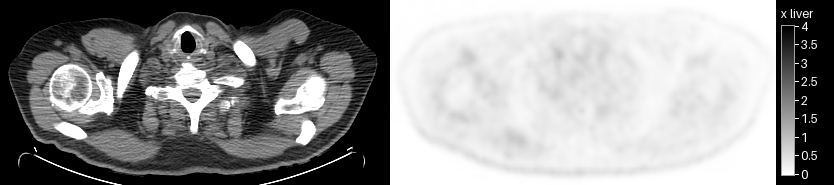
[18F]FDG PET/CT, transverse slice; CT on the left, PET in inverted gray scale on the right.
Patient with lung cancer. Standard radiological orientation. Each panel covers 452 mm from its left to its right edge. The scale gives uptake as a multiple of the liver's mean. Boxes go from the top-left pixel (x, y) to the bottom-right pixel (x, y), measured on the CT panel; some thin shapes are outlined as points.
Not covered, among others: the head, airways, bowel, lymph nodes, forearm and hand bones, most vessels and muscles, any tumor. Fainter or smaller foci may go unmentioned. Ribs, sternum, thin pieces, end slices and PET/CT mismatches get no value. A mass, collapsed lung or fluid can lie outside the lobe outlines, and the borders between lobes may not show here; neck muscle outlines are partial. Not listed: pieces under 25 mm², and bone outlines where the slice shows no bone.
Lower neck and top of the chest.
| Structure | Location | Uptake |
|---|---|---|
| left deep back muscles | (201, 103) to (223, 133) | mean uptake 0.4 times the liver's |
| right deep back muscles | (159, 102) to (186, 130) | mean uptake 0.4 times the liver's |
| left clavicle | (235, 42) to (254, 65) | - |
| right clavicle | (118, 53) to (137, 96) | - |
| left humerus | (300, 75) to (325, 97) | - |
| right humerus | (49, 64) to (92, 111) | mean uptake 0.3 times the liver's |
| left scapula | (275, 88) to (323, 115) and (297, 119) to (315, 143) | mean uptake 0.4 times the liver's |
| right scapula | (76, 73) to (113, 114) and (55, 122) to (85, 138) | mean uptake 0.4 times the liver's |
| vertebrae (parts of three levels) | (174, 64) to (205, 84) and outline (204, 80) (210, 85) (216, 85) (221, 92) (200, 110) (195, 132) (190, 129) (190, 113) (180, 101) (173, 98) (160, 100) (153, 96) (156, 88) (177, 89) (182, 85) (185, 86) (180, 89) (182, 96) (189, 103) (195, 103) (201, 97) (202, 91) (194, 85) and (222, 102) to (229, 109) | mean uptake 0.6 times the liver's |
| right rib | (146, 87) to (156, 94) | - |
| left rib | (218, 77) to (242, 87) | - |